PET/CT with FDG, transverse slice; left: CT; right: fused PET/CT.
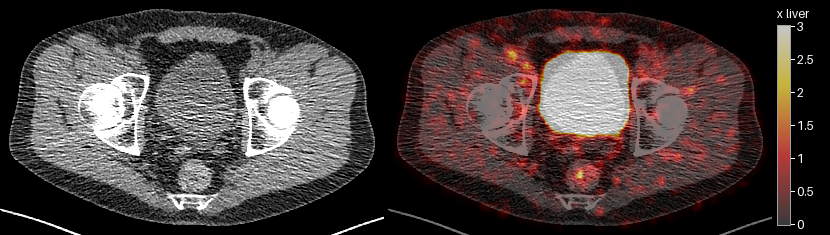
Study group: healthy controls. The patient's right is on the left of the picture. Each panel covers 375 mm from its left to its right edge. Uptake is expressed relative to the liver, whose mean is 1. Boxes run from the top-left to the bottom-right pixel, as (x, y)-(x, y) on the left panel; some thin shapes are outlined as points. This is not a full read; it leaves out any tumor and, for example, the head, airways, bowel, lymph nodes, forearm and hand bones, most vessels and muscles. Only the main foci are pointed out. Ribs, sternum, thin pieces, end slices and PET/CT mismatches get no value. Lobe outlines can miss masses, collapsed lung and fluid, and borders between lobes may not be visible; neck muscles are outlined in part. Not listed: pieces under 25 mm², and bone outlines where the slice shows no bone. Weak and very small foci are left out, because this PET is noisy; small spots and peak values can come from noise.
The slice passes through the pelvis.
On this slice:
Bladder: (158, 52)-(230, 97); peak above the display maximum of 3 x liver
Left external iliac or femoral artery: (262, 51)-(274, 60)
Right femoral artery: (114, 44)-(125, 54)
Left external iliac or femoral vein: (246, 55)-(262, 73)
Right external iliac or femoral vein: (125, 49)-(141, 65)
Left gluteus maximus: outline (345, 131) (347, 151) (344, 160) (333, 170) (268, 191) (233, 207) (220, 203) (225, 191) (239, 181) (272, 164) (315, 151); about 0.3 x liver
Right gluteus maximus: outline (37, 120) (55, 137) (99, 152) (133, 169) (164, 195) (167, 205) (155, 207) (110, 183) (68, 170) (46, 159) (35, 150); about 0.2 x liver
Left gluteus medius: (302, 78)-(350, 151); about 0.3 x liver
Right gluteus medius: (34, 74)-(73, 139); about 0.3 x liver
Left gluteus minimus: (296, 94)-(321, 142); about 0.3 x liver
Right gluteus minimus: outline (63, 95) (70, 101) (74, 116) (87, 129) (88, 134) (78, 130) (76, 126) (69, 122) (60, 103)
Left iliopsoas muscle: (260, 49)-(316, 80); about 0.3 x liver
Right iliopsoas muscle: (85, 44)-(122, 73); about 0.3 x liver
Left iliac bone and acetabulum: (243, 77)-(299, 156); about 0.2 x liver
Right iliac bone, acetabulum and superior pubic ramus: (94, 72)-(148, 154); about 0.4 x liver
Sacrum: (169, 194)-(214, 210)
Left femur: (267, 95)-(300, 126); about 0.1 x liver
Right femur: (78, 82)-(124, 129); about 0.1 x liver
On PET there is increased uptake at (151, 51)-(241, 136), in or next to the bladder (peak above the display maximum of 3 x liver). The bladder's uptake reaches beyond its CT outline.